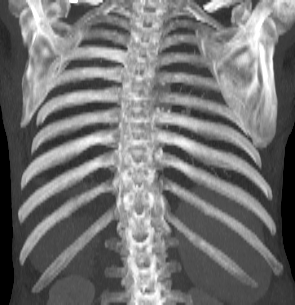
Thick-slab coronal CT projection of the posterior ribs.
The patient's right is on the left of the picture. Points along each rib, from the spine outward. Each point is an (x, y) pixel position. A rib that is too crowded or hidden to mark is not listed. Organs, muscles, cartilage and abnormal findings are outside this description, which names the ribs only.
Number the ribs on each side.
Right 1st rib: (102, 4)
Right 2nd rib: (77, 22)
Right 3rd rib: (119, 21) (99, 19)
Right 4th rib: (117, 37) (96, 34)
Right 5th rib: (114, 54) (93, 52)
Right 6th rib: (110, 72) (89, 73) (68, 76)
Right 7th rib: (108, 94) (87, 96) (66, 100)
Right 8th rib: (107, 117) (86, 118) (65, 126)
Right 9th rib: (107, 138) (86, 142) (65, 152)
Right 10th rib: (107, 160) (86, 168) (66, 180)
Right 11th rib: (108, 185) (88, 195) (68, 206)
Right 12th rib: (111, 214) (91, 231) (72, 249)
Left 1st rib: (200, 9)
Left 2nd rib: (218, 26)
Left 3rd rib: (177, 23) (198, 25)
Left 4th rib: (175, 38) (195, 41)
Left 5th rib: (171, 57) (192, 59)
Left 6th rib: (168, 78) (188, 79) (209, 83)
Left 7th rib: (166, 97) (187, 100) (207, 106)
Left 8th rib: (165, 117) (186, 122) (207, 130)
Left 9th rib: (165, 137) (186, 144) (207, 155)
Left 10th rib: (165, 159) (186, 169) (208, 180)
Left 11th rib: (166, 184) (188, 196) (210, 209)
Left 12th rib: (169, 215) (192, 236) (214, 253)